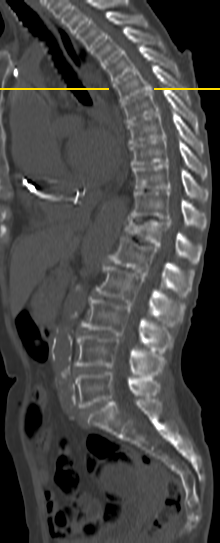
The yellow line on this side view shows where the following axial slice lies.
The slice is at T6.
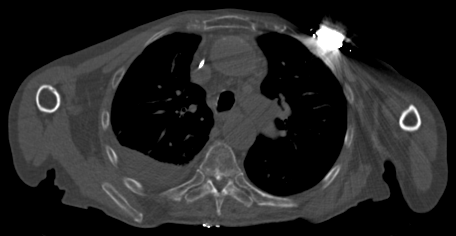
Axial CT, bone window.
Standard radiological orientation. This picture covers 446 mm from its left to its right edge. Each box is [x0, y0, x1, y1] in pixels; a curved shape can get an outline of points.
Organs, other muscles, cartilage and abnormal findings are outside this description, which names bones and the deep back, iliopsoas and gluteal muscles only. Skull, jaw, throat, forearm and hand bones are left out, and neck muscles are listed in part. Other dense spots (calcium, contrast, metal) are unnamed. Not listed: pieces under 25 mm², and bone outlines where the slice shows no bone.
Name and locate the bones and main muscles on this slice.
Anatomy:
- T6 vertebra: [201, 141, 240, 178] and [215, 195, 223, 214]
- Part of T7: [222, 180, 252, 206] and [185, 180, 218, 201]
- Left 3rd rib: [319, 55, 335, 74]
- Left 4th rib: [344, 85, 352, 103]
- Left 5th rib: [344, 127, 352, 147]
- Left 6th rib: [322, 165, 340, 189]
- Left 7th rib: outline 240,172 259,191 289,199 295,204 277,206 259,203 247,189 237,183
- Right 2nd rib: [144, 28, 167, 46]
- Right 3rd rib: [111, 68, 123, 87]
- Right 4th rib: [102, 112, 109, 129]
- Right 5th rib: [107, 147, 117, 166]
- Right 6th rib: [124, 178, 144, 195]
- Right 7th rib: outline 197,170 203,176 201,182 188,189 178,200 165,194 168,190 192,179
- Sternum: [202, 15, 251, 29]
- Left humerus: [399, 104, 420, 131]
- Right humerus: [36, 84, 60, 112]
- Right scapula: outline 105,181 141,213 139,221 107,194 102,186
- Left deep back muscles: [224, 199, 254, 215]
- Right deep back muscles: [178, 198, 214, 214]